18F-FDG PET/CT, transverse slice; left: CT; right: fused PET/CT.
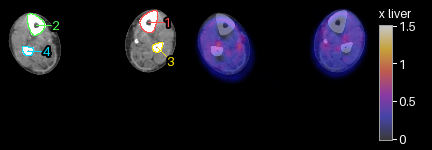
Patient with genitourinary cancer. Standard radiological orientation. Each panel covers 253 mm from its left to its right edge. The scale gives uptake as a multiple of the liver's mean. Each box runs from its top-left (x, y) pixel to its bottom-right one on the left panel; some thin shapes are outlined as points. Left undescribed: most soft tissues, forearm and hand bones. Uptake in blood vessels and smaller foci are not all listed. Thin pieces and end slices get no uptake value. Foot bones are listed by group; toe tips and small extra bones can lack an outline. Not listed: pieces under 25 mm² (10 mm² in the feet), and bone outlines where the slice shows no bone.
Lower legs.
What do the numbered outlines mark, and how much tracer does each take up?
1: left tibia, mean uptake 0.2 times the liver's
2: right tibia, mean uptake 0.2 times the liver's
3: left fibula
4: right fibula